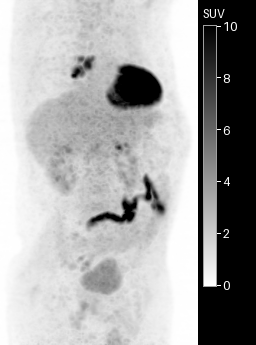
FDG PET maximum intensity projection (MIP), right anterior oblique view, rotated 45°, shoulders to thighs, in inverted gray scale.
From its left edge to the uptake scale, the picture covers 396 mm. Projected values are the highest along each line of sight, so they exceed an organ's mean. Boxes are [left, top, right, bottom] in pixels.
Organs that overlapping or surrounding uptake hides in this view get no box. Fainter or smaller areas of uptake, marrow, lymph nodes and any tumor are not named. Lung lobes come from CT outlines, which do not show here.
[{"structure": "heart", "location": "[82, 58, 164, 111]", "uptake": "peak above SUV 10, the top of the scale"}, {"structure": "liver", "location": "[26, 85, 164, 176]", "uptake": "projected value about SUV 3.0"}, {"structure": "left kidney", "location": "[106, 136, 143, 194]", "uptake": "peak SUV 8.7 in this picture"}, {"structure": "right kidney", "location": "[42, 143, 82, 195]", "uptake": "peak SUV 5.2 in this picture"}]
A focus of increased uptake lies in the chest, near the midline, at [82, 55, 97, 70]; peak SUV 9.2 in this picture. A focus of increased uptake lies in the right lung field, in or next to the right middle lobe, at [73, 64, 86, 78]; peak SUV 7.3 in this picture. Focal uptake in the chest, right of the midline, at [76, 55, 85, 63]: peak SUV 7.2 in this picture.
Further areas of uptake project over the abdomen or pelvis at [85, 173, 167, 228] and [83, 263, 118, 294]; brightest of these: peak above SUV 10, the top of the scale.